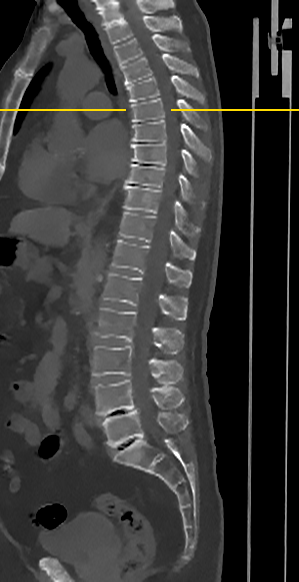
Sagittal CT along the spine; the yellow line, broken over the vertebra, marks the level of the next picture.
The line crosses the T6 vertebral body.
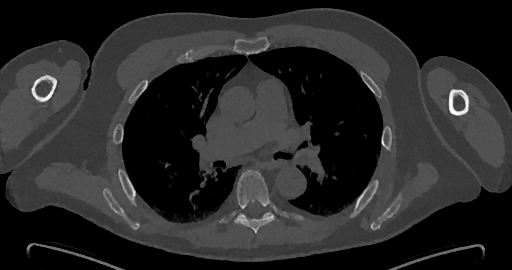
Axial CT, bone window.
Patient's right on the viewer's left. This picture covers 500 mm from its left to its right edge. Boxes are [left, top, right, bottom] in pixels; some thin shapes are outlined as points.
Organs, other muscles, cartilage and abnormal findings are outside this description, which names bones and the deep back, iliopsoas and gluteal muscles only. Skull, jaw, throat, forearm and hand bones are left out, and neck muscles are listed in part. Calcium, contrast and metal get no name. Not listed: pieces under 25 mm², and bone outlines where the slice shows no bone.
| Structure | Location |
|---|---|
| T6 vertebra | [236, 172, 269, 208] and [235, 215, 274, 234] |
| left 4th rib | [360, 70, 380, 97] |
| left 5th rib | [381, 125, 391, 147] |
| left 6th rib | outline 375,179 379,179 379,183 373,197 356,215 352,215 363,191 |
| left 7th rib | [272, 206, 307, 223] |
| right 4th rib | [129, 79, 148, 101] |
| right 5th rib | [114, 124, 122, 143] |
| right 6th rib | [118, 168, 134, 204] |
| right 7th rib | [215, 209, 236, 223] |
| sternum | [233, 36, 269, 54] |
| left humerus | [448, 89, 470, 116] |
| right humerus | [30, 74, 56, 100] |
| left scapula | [371, 196, 401, 228] |
| right scapula | outline 104,189 111,192 115,202 125,212 127,218 139,222 137,228 133,229 122,215 116,214 110,208 104,197 |
| left deep back muscles | [260, 221, 305, 243] |
| right deep back muscles | [211, 225, 251, 244] |